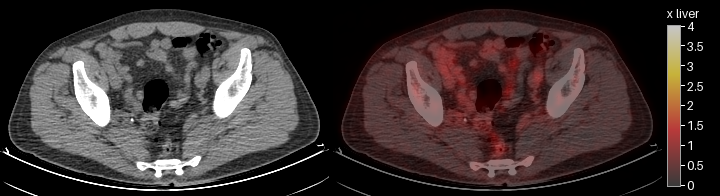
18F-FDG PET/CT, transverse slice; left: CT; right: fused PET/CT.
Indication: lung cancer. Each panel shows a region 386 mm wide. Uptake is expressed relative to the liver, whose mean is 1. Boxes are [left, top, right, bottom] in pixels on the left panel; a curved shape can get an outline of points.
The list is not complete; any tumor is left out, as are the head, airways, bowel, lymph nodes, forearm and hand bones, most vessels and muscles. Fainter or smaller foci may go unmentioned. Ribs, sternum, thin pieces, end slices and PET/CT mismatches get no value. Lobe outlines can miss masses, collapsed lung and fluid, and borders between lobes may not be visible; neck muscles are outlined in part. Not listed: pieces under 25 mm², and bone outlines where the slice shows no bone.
Pelvic level.
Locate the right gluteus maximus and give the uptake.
Outline 35,123 55,130 68,130 91,136 117,151 136,170 131,174 124,173 98,160 52,146 39,137; mean uptake 0.3 times the liver's.
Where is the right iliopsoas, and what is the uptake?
At [64, 50, 107, 88]; mean uptake 0.4 times the liver's.
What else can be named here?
Right gluteus medius: [32, 74, 70, 129]; mean uptake 0.3 times the liver's
Right ilium: [73, 61, 109, 125]; mean uptake 0.5 times the liver's
Left gluteus medius: [233, 62, 293, 125]; mean uptake 0.3 times the liver's
Left external iliac vein: [195, 72, 207, 87]
Left gluteus minimus: [241, 56, 270, 107]; mean uptake 0.2 times the liver's
Left iliopsoas: [211, 37, 255, 81]; mean uptake 0.2 times the liver's
Left ilium: [215, 49, 251, 117]; mean uptake 0.3 times the liver's
Right gluteus minimus: outline 59,65 65,68 69,91 88,119 73,114 56,99 53,73; mean uptake 0.3 times the liver's
Left gluteus maximus: [200, 120, 293, 169]; mean uptake 0.2 times the liver's
Right iliac artery: [103, 61, 113, 72]
Sacrum: outline 197,156 199,156 197,164 182,166 180,174 175,168 166,168 161,169 160,175 157,176 154,168 149,166 140,169 137,165 139,162 152,164 158,160 188,162
Left iliac artery: [202, 66, 209, 77]
Right iliac vein: [110, 72, 120, 89]